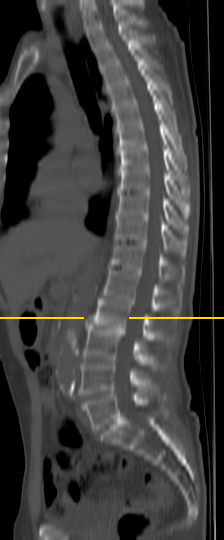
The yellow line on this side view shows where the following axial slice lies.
The line runs through the body of L2.
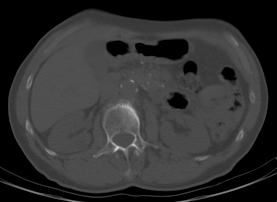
Axial CT, bone window.
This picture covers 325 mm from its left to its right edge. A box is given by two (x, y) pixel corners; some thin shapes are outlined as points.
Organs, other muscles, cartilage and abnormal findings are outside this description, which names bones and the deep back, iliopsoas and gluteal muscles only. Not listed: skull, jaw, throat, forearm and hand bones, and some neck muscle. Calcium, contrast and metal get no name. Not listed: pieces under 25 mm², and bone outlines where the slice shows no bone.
Structures:
- L2 vertebra: (93, 105)-(150, 157)
- Left 10th rib: (250, 92)-(254, 102)
- Left 11th rib: (236, 130)-(243, 140)
- Left 12th rib: (194, 156)-(207, 160)
- Right 10th rib: (26, 75)-(31, 88)
- Right 11th rib: (26, 121)-(32, 134)
- Right 12th rib: (46, 149)-(56, 155)
- Left deep back muscles: (134, 151)-(191, 181)
- Right deep back muscles: (65, 158)-(124, 182)
- Left psoas: (145, 113)-(156, 139)
- Right psoas: (94, 124)-(102, 145)